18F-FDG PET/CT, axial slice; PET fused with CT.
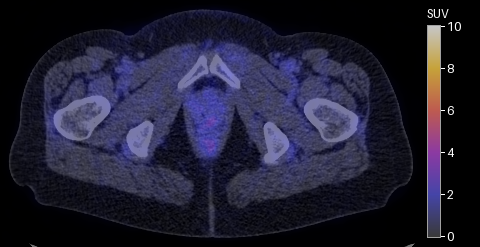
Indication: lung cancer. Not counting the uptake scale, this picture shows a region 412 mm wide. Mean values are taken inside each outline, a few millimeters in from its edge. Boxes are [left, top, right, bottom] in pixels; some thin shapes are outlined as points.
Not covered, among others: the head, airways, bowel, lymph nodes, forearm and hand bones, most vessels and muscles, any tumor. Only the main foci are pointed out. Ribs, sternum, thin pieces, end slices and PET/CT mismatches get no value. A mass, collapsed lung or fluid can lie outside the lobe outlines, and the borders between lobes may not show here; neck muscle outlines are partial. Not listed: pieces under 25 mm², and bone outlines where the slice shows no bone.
The slice passes through the pelvis.
| Structure | Location | Uptake |
|---|---|---|
| left gluteus maximus | [230, 144, 363, 207] | mean SUV 0.5 |
| right gluteus maximus | [49, 140, 189, 202] | mean SUV 0.5 |
| left iliopsoas muscle | [304, 78, 325, 96] | mean SUV 0.8 |
| right iliopsoas muscle | [92, 74, 111, 93] | mean SUV 1.0 |
| left ischium | [263, 121, 288, 164] | mean SUV 1.0 |
| left pubis | [210, 54, 239, 90] | mean SUV 1.2 |
| right ischium | [126, 121, 153, 157] | mean SUV 1.1 |
| right pubis | [178, 55, 206, 91] | mean SUV 1.0 |
| left femur | [304, 98, 357, 142] | mean SUV 0.8 |
| right femur | [54, 95, 109, 139] | mean SUV 0.8 |